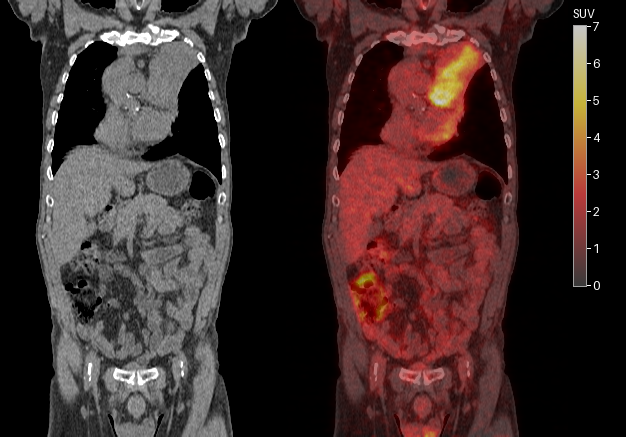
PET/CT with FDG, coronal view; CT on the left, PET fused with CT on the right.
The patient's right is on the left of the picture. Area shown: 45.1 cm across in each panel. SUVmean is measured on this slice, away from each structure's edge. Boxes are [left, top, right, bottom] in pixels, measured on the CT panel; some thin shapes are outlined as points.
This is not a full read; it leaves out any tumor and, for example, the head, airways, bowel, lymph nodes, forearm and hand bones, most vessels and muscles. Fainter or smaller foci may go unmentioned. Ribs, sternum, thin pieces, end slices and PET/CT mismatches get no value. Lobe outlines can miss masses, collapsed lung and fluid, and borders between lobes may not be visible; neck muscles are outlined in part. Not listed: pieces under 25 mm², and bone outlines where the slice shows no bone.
The plane lies in the middle of the trunk.
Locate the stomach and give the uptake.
At [146, 159, 189, 196]; SUVmean 1.1, below the liver.
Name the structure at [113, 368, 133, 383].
Right pubic bone, SUVmean 1.9.
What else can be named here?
Liver: [49, 146, 153, 263]; SUVmean 2.0
Left atrium: [133, 107, 153, 130]; SUVmean 1.9, similar to the liver
Left clavicle: [148, 24, 158, 33]
Left upper lobe: [178, 64, 211, 110]; SUVmean 0.4, well below the liver
Left ribs: [162, 30, 178, 40] and [184, 39, 192, 46] and [198, 53, 203, 61] and [204, 69, 210, 80] and [208, 92, 213, 98] and [214, 109, 219, 121] and [219, 133, 224, 145] and [221, 165, 225, 177] and [219, 191, 225, 202]
Aorta: [102, 58, 133, 108]; SUVmean 1.8, similar to the liver
Left iliopsoas: [198, 339, 203, 357]
Left ventricle: [137, 113, 162, 136]; SUVmean 2.5, above the liver
Pancreas: outline 146,193 155,193 165,199 167,203 159,209 147,211 146,213 144,211 137,213 134,222 130,225 124,237 113,245 112,231 118,208 127,204 137,195 145,195; SUVmean 1.7, similar to the liver
Left external iliac or femoral artery: [178, 351, 186, 378]
Right lower lobe: outline 71,141 95,142 68,145 59,158 56,170 52,173 52,148
Gallbladder: [86, 221, 95, 235]
Right external iliac or femoral vein: [91, 356, 99, 382]; SUVmean 1.5, below the liver
Right external iliac or femoral artery: [84, 351, 94, 385]
Sternum: [120, 30, 153, 44]
Left femoral vein: [172, 358, 179, 380]
Left pubic bone: [137, 368, 157, 385]; SUVmean 1.6
Myocardium: outline 156,111 163,111 171,116 171,130 160,142 137,142 134,136 135,131 140,137 153,137 162,130 163,122; SUVmean 3.0, above the liver
Left lower lobe: [142, 107, 220, 181]; SUVmean 0.3, well below the liver
Right upper lobe: [60, 43, 115, 110]; SUVmean 0.5, well below the liver
Urinary bladder: [125, 360, 145, 368]; peak SUV 2.4 in this picture
Right iliopsoas: [63, 338, 82, 370]
Right middle lobe: [53, 103, 105, 147]; SUVmean 0.6, well below the liver
Right ribs: [100, 34, 109, 42] and [85, 41, 92, 48] and [69, 54, 75, 65] and [62, 73, 67, 82] and [58, 94, 61, 102] and [52, 111, 57, 125] and [48, 139, 52, 151] and [46, 165, 51, 177] and [46, 195, 52, 205]
Pulmonary artery: [126, 75, 143, 93]; SUVmean 1.9, similar to the liver
Right atrium: [96, 109, 129, 147]; SUVmean 1.7, similar to the liver
An area of increased uptake lies in the chest, left of the midline, covering [140, 43, 192, 110]; peak above SUV 7, the top of the scale.
There is also increased uptake at [70, 274, 86, 284] (peak SUV 5.6 in this picture), outside the named organs.